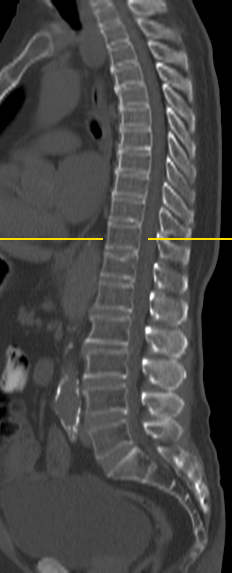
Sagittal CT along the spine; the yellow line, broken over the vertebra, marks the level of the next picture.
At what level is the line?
Level: T11.
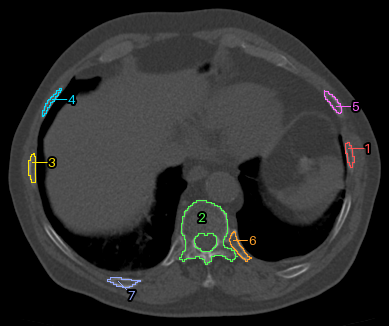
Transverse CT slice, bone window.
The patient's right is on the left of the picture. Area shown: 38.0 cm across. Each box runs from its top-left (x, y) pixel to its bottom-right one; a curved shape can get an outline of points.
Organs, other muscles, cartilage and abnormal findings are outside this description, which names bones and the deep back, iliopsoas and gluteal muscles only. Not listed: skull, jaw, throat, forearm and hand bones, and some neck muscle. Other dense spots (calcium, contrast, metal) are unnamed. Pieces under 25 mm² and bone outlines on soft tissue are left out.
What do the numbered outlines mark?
1: left 8th rib
2: T11 vertebra
3: right 8th rib
4: right 7th rib
5: left 7th rib
6: left 11th rib
7: right 10th rib
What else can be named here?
Part of T10: (205, 276) to (211, 284)
Left 6th rib: (279, 57) to (289, 65)
Left 9th rib: (333, 196) to (351, 236)
Left 10th rib: (278, 262) to (311, 276)
Right 9th rib: (44, 222) to (77, 261)
Right 11th rib: (161, 237) to (182, 266)
Left deep back muscles: (216, 263) to (272, 295)
Right deep back muscles: (142, 265) to (200, 299)